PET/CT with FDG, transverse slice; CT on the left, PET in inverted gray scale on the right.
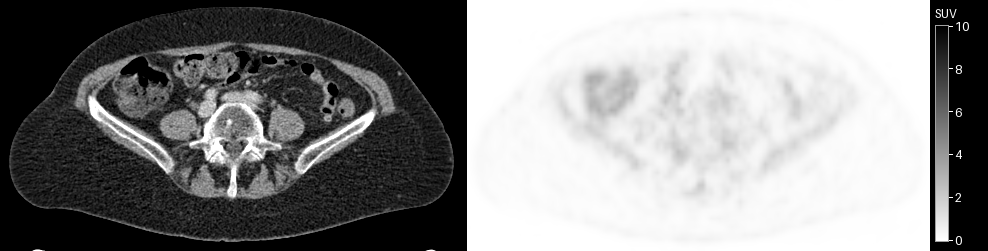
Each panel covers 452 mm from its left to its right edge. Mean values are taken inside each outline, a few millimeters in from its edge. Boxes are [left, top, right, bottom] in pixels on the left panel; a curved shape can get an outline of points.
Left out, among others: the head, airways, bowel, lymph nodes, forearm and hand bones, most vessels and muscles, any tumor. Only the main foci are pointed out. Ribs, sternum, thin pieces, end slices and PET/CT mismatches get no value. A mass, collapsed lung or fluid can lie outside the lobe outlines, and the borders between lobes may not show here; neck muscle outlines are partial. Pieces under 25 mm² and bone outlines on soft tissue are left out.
Lower abdomen, at the iliac crests.
| Structure | Location | Uptake |
|---|---|---|
| left common iliac artery | [246, 91, 263, 103] | - |
| right iliac artery | [204, 89, 216, 99] | - |
| left iliac vein | [223, 92, 257, 110] | - |
| right common iliac vein | [197, 100, 214, 117] | SUVmean 1.4 |
| left deep back muscles | [240, 164, 290, 197] | SUVmean 0.7 |
| right deep back muscles | [177, 158, 225, 196] | SUVmean 0.6 |
| right gluteus medius | outline 98,123 105,124 121,137 142,147 150,155 150,159 143,159 101,134 97,128 | - |
| left psoas | [269, 107, 302, 139] | SUVmean 0.8 |
| right psoas | [160, 111, 196, 139] | SUVmean 1.0 |
| right iliacus | [138, 129, 150, 136] | - |
| left ilium | outline 371,109 374,109 374,116 364,130 332,146 307,170 297,173 295,163 306,147 336,134 | SUVmean 1.4 |
| right ilium | outline 89,95 107,114 159,144 173,160 173,170 166,173 142,146 95,119 89,113 | SUVmean 1.4 |
| vertebrae (parts of two levels) | [189, 103, 280, 159] and [211, 152, 224, 163] and [248, 153, 257, 160] and [228, 167, 236, 196] | SUVmean 1.2 |